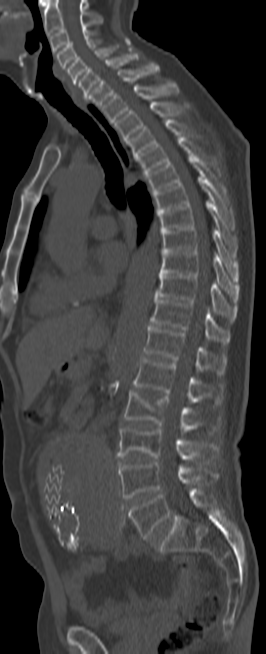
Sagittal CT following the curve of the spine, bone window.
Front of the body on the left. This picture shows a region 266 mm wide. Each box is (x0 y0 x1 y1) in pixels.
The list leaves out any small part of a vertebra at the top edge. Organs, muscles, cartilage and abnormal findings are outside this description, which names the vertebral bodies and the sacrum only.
[{"structure": "C2", "location": "(44 0 63 32) (only partly shown)"}, {"structure": "C3", "location": "(50 31 68 46)"}, {"structure": "C4", "location": "(58 47 74 63)"}, {"structure": "C5", "location": "(67 61 85 76)"}, {"structure": "C6", "location": "(77 69 100 95)"}, {"structure": "C7", "location": "(86 81 110 103)"}, {"structure": "T1", "location": "(104 97 126 118)"}, {"structure": "T2", "location": "(117 113 141 136)"}, {"structure": "T3", "location": "(129 131 152 153)"}, {"structure": "T4", "location": "(140 148 164 170)"}, {"structure": "T5", "location": "(149 166 175 188)"}, {"structure": "T6", "location": "(155 186 187 208)"}, {"structure": "T7", "location": "(159 207 194 227)"}, {"structure": "T8", "location": "(162 231 197 248)"}, {"structure": "T9", "location": "(162 255 198 275)"}, {"structure": "T10", "location": "(159 276 197 299)"}, {"structure": "T11", "location": "(152 302 192 327)"}, {"structure": "T12", "location": "(146 329 184 359)"}, {"structure": "L1", "location": "(136 361 174 390)"}, {"structure": "L2", "location": "(125 394 166 421)"}, {"structure": "L3", "location": "(120 429 160 454)"}, {"structure": "L4", "location": "(119 464 158 497)"}, {"structure": "L5", "location": "(129 495 168 534)"}, {"structure": "sacrum and coccyx", "location": "(158 510 244 635)"}]